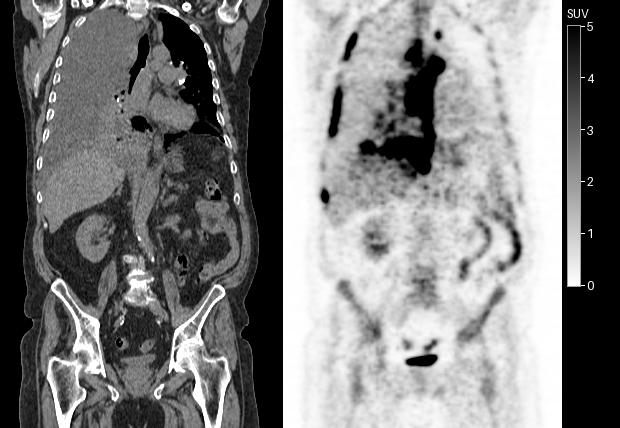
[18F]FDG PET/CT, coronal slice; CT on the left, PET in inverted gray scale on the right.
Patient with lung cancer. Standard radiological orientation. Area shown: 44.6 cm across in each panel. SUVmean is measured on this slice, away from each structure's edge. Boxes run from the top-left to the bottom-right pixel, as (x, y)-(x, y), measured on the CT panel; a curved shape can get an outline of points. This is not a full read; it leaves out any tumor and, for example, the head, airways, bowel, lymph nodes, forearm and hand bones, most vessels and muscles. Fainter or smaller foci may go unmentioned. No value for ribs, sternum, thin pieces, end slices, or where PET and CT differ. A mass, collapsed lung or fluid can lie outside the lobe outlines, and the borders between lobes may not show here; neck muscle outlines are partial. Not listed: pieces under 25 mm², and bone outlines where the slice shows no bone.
The plane lies in the middle of the trunk.
[{"structure": "left adrenal gland", "location": "(161, 188)-(175, 205)"}, {"structure": "right adrenal gland", "location": "(112, 184)-(121, 196)"}, {"structure": "urinary bladder", "location": "(121, 353)-(155, 367)", "uptake": "peak over SUV 5, where the scale ends"}, {"structure": "left kidney", "location": "(181, 231)-(190, 236)"}, {"structure": "right kidney", "location": "(75, 214)-(109, 262)", "uptake": "SUVmean about 2.2"}, {"structure": "liver", "location": "(42, 143)-(127, 232)", "uptake": "SUVmean about 2.0"}, {"structure": "left lower lobe", "location": "(193, 124)-(217, 134) and (164, 133)-(182, 142)"}, {"structure": "left upper lobe", "location": "(159, 15)-(219, 129)", "uptake": "SUVmean about 0.6"}, {"structure": "pancreas", "location": "(174, 182)-(183, 190)"}, {"structure": "stomach", "location": "(162, 146)-(182, 172)", "uptake": "SUVmean about 2.8"}, {"structure": "myocardium", "location": "(170, 103)-(196, 130)", "uptake": "SUVmean about 1.5"}, {"structure": "left atrium", "location": "(144, 94)-(177, 123)", "uptake": "SUVmean about 1.9"}, {"structure": "left ventricle", "location": "(172, 109)-(185, 123)"}, {"structure": "aorta", "location": "(134, 173)-(157, 258) and (152, 47)-(169, 59)", "uptake": "SUVmean about 1.5"}, {"structure": "left iliac vein", "location": "(148, 300)-(168, 320)", "uptake": "SUVmean about 1.1"}, {"structure": "right iliac vein", "location": "(114, 300)-(121, 311)"}, {"structure": "portal and splenic vein", "location": "(167, 180)-(172, 185)"}, {"structure": "pulmonary artery", "location": "(159, 68)-(175, 82)", "uptake": "SUVmean about 1.1"}, {"structure": "left gluteus medius", "location": "(216, 298)-(232, 348)", "uptake": "SUVmean about 0.9"}, {"structure": "right gluteus medius", "location": "(40, 293)-(61, 361)", "uptake": "SUVmean about 0.8"}, {"structure": "left gluteus minimus", "location": "(203, 306)-(215, 352)", "uptake": "SUVmean about 0.6"}, {"structure": "right gluteus minimus", "location": "(56, 302)-(75, 356)", "uptake": "SUVmean about 0.7"}, {"structure": "left iliopsoas", "location": "outline (167, 270) (175, 282) (178, 301) (183, 308) (194, 306) (210, 287) (207, 296) (197, 311) (178, 326) (175, 326) (172, 322) (171, 312) (164, 292) (164, 272)", "uptake": "SUVmean about 0.9"}, {"structure": "right iliopsoas", "location": "outline (109, 263) (114, 265) (113, 288) (105, 305) (102, 306) (99, 316) (91, 316) (75, 303) (73, 295) (84, 304) (95, 306) (99, 301) (98, 293) (101, 276) (104, 268)", "uptake": "SUVmean about 0.8"}, {"structure": "left ilium and acetabulum", "location": "outline (215, 283) (219, 283) (223, 287) (224, 294) (212, 304) (200, 327) (199, 335) (202, 344) (200, 346) (192, 346) (191, 344) (184, 346) (177, 355) (177, 359) (184, 371) (169, 371) (175, 329) (200, 309)", "uptake": "SUVmean about 2.3"}, {"structure": "left inferior pubic (ischiopubic) ramus and ischium", "location": "(154, 383)-(163, 399)"}, {"structure": "right ilium and acetabulum", "location": "outline (56, 278) (62, 280) (67, 289) (67, 294) (81, 311) (97, 319) (97, 344) (99, 345) (104, 376) (100, 373) (91, 373) (86, 369) (89, 357) (84, 352) (75, 352) (73, 350) (77, 337) (75, 321) (66, 304) (54, 294) (51, 288)", "uptake": "SUVmean about 2.1"}, {"structure": "right inferior pubic (ischiopubic) ramus and ischium", "location": "(108, 385)-(117, 401)"}, {"structure": "left clavicle", "location": "(183, 2)-(189, 10)"}, {"structure": "right clavicle", "location": "(82, 0)-(92, 7)"}, {"structure": "left femur", "location": "(176, 344)-(229, 427)", "uptake": "SUVmean about 1.1"}, {"structure": "right femur", "location": "(47, 349)-(92, 427)", "uptake": "SUVmean about 1.1"}, {"structure": "left humerus", "location": "(218, 0)-(241, 22)", "uptake": "SUVmean about 1.0"}, {"structure": "right humerus", "location": "(32, 0)-(62, 16)", "uptake": "SUVmean about 0.6"}, {"structure": "right scapula", "location": "(43, 11)-(59, 29) and (71, 0)-(77, 7) and (35, 73)-(37, 91)", "uptake": "SUVmean about 1.9"}, {"structure": "vertebrae (parts of three levels)", "location": "(128, 0)-(146, 16) and (126, 257)-(135, 260) and (129, 270)-(142, 275) and (126, 280)-(150, 299)", "uptake": "SUVmean about 3.0"}, {"structure": "right ribs", "location": "(101, 0)-(122, 7) and (75, 17)-(84, 25) and (62, 38)-(67, 46) and (56, 56)-(61, 67) and (53, 73)-(58, 83) and (49, 92)-(55, 102) and (46, 109)-(53, 121) and (42, 130)-(48, 142) and (37, 156)-(41, 168) and (37, 191)-(41, 202) and (44, 223)-(46, 226)"}, {"structure": "left ribs", "location": "outline (148, 2) (154, 2) (157, 6) (167, 6) (168, 8) (175, 9) (178, 13) (178, 16) (171, 14) (166, 8) (163, 7) (147, 8) and (190, 24)-(198, 33) and (204, 43)-(208, 53) and (208, 60)-(213, 70) and (212, 79)-(217, 89) and (214, 94)-(219, 104) and (216, 113)-(222, 125) and (223, 135)-(230, 147) and (231, 161)-(235, 172) and (234, 193)-(239, 204)"}]
Increased uptake in or close to the right kidney lies at (89, 246)-(94, 249); peak SUV 4.2 in this picture.
Increased uptake in the chest, near the midline, next to the liver covers (76, 26)-(162, 177) (peak over SUV 5, where the scale ends). There is a focus of increased uptake in the chest, right of the midline, next to a right rib (peak over SUV 5, where the scale ends), at (60, 32)-(74, 61). An area of increased uptake lies in the chest, right of the midline, covering (45, 84)-(59, 136); peak over SUV 5, where the scale ends. Focal uptake at the edge of a right rib, at (38, 190)-(45, 202): peak over SUV 5, where the scale ends. A focus of increased uptake lies in the chest, left of the midline, at (151, 30)-(158, 40); peak over SUV 5, where the scale ends. A focus of increased uptake lies in the chest, right of the midline, at (104, 99)-(112, 114); peak SUV 4.7 in this picture.
There is also increased uptake at (229, 231)-(236, 262) and (179, 265)-(182, 269) (brightest of these: peak over SUV 5, where the scale ends), outside the named organs.